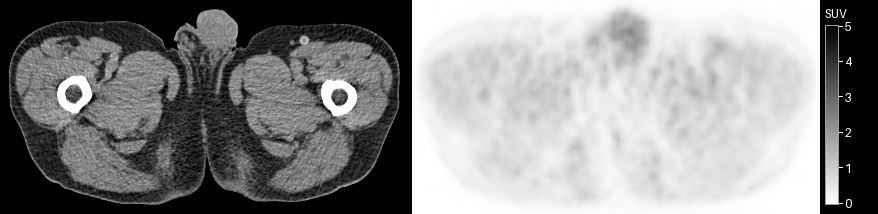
[18F]FDG PET/CT, axial view; CT on the left, PET in inverted gray scale on the right.
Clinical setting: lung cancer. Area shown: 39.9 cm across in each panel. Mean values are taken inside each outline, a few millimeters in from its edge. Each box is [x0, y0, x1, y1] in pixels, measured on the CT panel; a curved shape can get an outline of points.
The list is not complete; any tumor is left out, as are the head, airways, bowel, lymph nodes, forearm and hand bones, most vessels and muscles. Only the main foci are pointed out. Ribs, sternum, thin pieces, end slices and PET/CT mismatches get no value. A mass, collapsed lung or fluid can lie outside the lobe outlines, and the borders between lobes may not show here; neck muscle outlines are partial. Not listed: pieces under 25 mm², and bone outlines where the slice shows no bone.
Upper thighs.
On this slice:
Left gluteus maximus: [285, 128, 347, 184]; SUVmean 0.6
Right gluteus maximus: [64, 129, 143, 187]; SUVmean 0.6
Left femur: [321, 79, 356, 115]; SUVmean 0.7
Right femur: [57, 75, 91, 113]; SUVmean 0.8